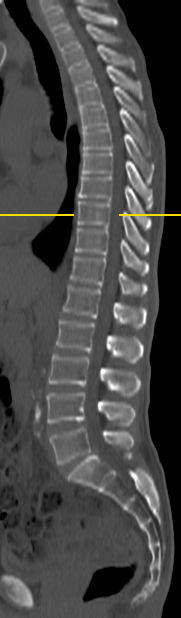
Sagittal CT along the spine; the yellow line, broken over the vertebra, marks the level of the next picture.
The line crosses the T10 vertebral body.
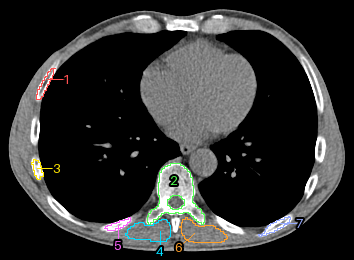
CT, axial slice, soft-tissue window.
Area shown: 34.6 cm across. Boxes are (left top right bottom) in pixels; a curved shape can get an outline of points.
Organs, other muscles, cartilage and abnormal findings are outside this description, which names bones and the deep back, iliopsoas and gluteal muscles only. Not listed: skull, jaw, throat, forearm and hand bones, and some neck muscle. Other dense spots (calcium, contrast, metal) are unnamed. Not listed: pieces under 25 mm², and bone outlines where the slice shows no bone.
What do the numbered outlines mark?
1: right 6th rib
2: T10 vertebra
3: right 8th rib
4: right deep back muscles
5: right 10th rib
6: left deep back muscles
7: left 9th rib
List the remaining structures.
Part of T9: (171 217 178 230)
Left 6th rib: outline 305,66 309,66 310,70 314,72 320,89 323,111 318,110 315,94 311,88
Left 7th rib: (315 137 324 162)
Left 8th rib: (304 176 317 198)
Left 10th rib: (216 216 241 232)
Right 7th rib: (31 120 40 144)
Right 9th rib: (48 197 83 225)
Sternum: (166 20 198 30)